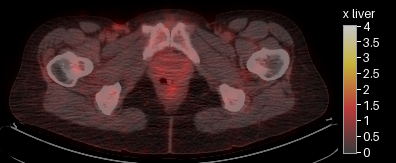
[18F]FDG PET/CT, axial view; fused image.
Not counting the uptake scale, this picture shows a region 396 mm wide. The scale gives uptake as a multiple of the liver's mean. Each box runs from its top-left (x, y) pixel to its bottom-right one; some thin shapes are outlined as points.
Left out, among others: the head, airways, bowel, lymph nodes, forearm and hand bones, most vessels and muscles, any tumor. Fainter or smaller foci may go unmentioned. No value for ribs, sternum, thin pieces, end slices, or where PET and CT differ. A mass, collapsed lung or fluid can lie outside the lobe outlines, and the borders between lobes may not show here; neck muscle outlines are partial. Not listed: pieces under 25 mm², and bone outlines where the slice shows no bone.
Pelvic level.
Anatomy and uptake:
- Left gluteus maximus: (196, 82) to (291, 131); about 0.2 x liver
- Right gluteus maximus: (46, 87) to (145, 131); about 0.3 x liver
- Left iliopsoas muscle: (236, 39) to (254, 54)
- Right iliopsoas muscle: (80, 38) to (99, 54); about 0.4 x liver
- Left pubis: (171, 23) to (199, 64); about 0.6 x liver
- Left ischium: (220, 84) to (244, 111); about 0.5 x liver
- Right pubis: (142, 23) to (168, 59); about 0.8 x liver
- Right ischium: (95, 83) to (120, 114); about 0.6 x liver
- Left femur: (247, 47) to (288, 80); about 0.3 x liver
- Right femur: (47, 51) to (93, 86); about 0.3 x liver